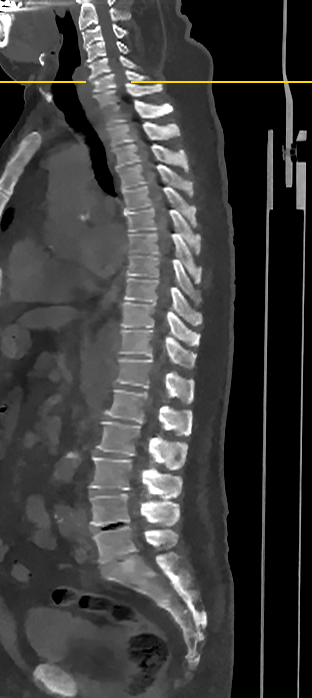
The yellow line on this side view shows where the following axial slice lies.
The slice is at C6.
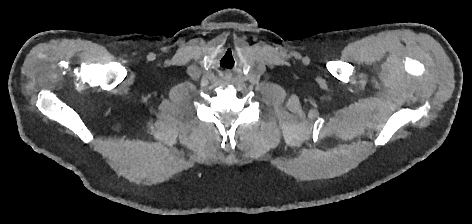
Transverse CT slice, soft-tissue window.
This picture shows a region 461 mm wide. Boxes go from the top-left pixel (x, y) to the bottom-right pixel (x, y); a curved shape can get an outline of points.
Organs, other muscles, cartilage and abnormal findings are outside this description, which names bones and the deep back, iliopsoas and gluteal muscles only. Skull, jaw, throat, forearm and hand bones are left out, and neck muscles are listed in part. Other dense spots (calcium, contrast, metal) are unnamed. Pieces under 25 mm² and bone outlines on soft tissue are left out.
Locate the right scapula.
Outline (61, 61) (66, 62) (68, 69) (54, 85) (54, 98) (79, 116) (93, 138) (93, 144) (87, 144) (73, 129) (44, 114) (38, 107) (46, 75) and (75, 72) to (80, 89).
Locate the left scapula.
At (375, 110) to (410, 146) and (315, 125) to (320, 140).
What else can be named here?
Part of C7: (243, 105) to (257, 113) and (203, 106) to (213, 112)
Left humerus: (398, 52) to (427, 84)
Left deep back muscles (part): (238, 125) to (273, 155)
C6 vertebra: (202, 86) to (257, 110) and outline (194, 102) (204, 105) (201, 110) (206, 113) (213, 113) (224, 126) (227, 136) (224, 147) (222, 147) (223, 136) (217, 125) (213, 121) (198, 118) (198, 108) and (229, 113) to (257, 147)
Left clavicle: (325, 59) to (352, 80)
Right clavicle: (78, 62) to (129, 89)
Right deep back muscles (part): (186, 125) to (219, 153)